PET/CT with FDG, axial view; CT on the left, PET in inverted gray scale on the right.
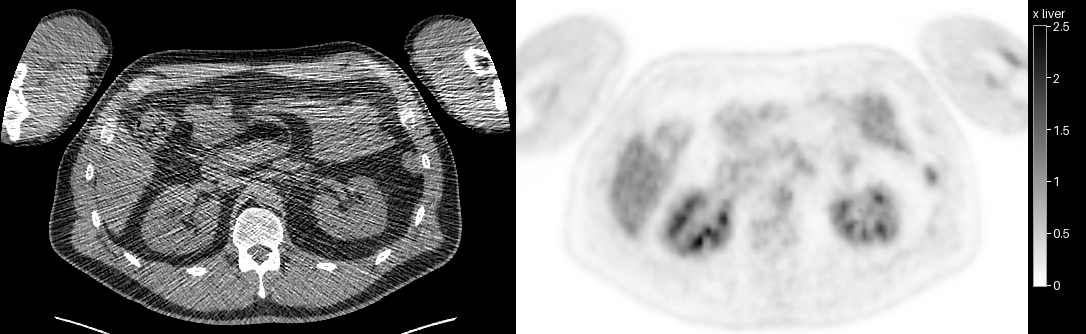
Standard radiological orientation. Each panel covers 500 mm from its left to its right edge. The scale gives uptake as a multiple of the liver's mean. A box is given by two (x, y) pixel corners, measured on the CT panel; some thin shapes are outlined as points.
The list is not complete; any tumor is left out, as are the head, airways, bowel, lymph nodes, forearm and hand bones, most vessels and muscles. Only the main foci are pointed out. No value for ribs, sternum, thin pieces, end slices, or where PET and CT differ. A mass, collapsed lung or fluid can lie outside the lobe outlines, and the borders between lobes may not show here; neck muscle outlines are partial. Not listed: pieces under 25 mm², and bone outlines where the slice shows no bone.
The slice passes through the abdomen.
Left kidney, (312, 177)-(386, 239), mean uptake 1.0 times the liver's. The right kidney is at (143, 185)-(220, 255), mean uptake 1.2 times the liver's. Liver (96, 123)-(157, 238): here 1.0 times the whole liver's mean. Pancreas, (218, 142)-(257, 169), mean uptake 0.6 times the liver's. The aorta is at (252, 182)-(275, 204), mean uptake 0.8 times the liver's. Inferior vena cava: (219, 177)-(240, 190). Left deep back muscles (269, 261)-(364, 303): mean uptake 0.2 times the liver's. Right deep back muscles (155, 268)-(254, 307): mean uptake 0.2 times the liver's. Right psoas: (226, 241)-(231, 250). Right humerus (3, 89)-(28, 139): mean uptake 0.2 times the liver's. Vertebrae (parts of two levels) (234, 207)-(282, 271) and outline (269, 258) (273, 261) (273, 268) (264, 270) (260, 275) (263, 289) (263, 296) (260, 296) (258, 293) (260, 290) (260, 274) (254, 268) (248, 270) (244, 270) (244, 268) (248, 260) (253, 260) (260, 266): mean uptake 0.5 times the liver's. Right ribs at (86, 164)-(93, 179) and (92, 211)-(99, 226) and (124, 252)-(139, 265) and (188, 268)-(203, 274). The left ribs are at (401, 117)-(414, 125) and (423, 154)-(428, 166) and (415, 206)-(424, 223) and (375, 249)-(390, 263) and (318, 263)-(336, 270).
Increased uptake in or close to the right kidney lies at (179, 237)-(185, 246); peak uptake 2.4 times the liver's mean.